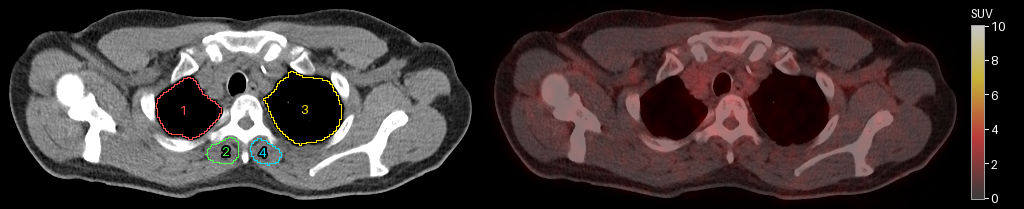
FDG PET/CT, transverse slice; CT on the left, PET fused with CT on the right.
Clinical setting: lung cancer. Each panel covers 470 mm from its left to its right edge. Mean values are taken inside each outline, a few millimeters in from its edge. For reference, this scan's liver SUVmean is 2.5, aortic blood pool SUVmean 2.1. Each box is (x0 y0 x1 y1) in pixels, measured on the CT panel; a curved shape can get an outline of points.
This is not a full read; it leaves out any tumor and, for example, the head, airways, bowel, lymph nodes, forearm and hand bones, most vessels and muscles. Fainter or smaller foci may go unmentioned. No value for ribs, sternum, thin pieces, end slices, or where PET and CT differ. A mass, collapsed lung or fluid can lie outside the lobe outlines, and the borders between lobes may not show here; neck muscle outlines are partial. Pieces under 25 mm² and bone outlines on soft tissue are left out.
The slice passes through the chest.
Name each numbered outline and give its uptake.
1: upper lobe of the right lung, mean SUV 0.6, well below the liver
2: right paraspinal muscles, mean SUV 0.9
3: upper lobe of the left lung, mean SUV 0.6, well below the liver
4: left paraspinal muscles, mean SUV 0.9
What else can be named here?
Left clavicle: (264 44 282 61)
Right clavicle: (206 45 222 61)
Right humerus: (55 73 87 108); mean SUV 0.8
Left scapula: outline 397,109 403,110 408,119 388,135 381,155 386,172 372,175 368,156 360,151 340,156 312,174 323,161 367,143 382,121; mean SUV 1.1
Right scapula: (67 92 115 161); mean SUV 0.9
Sternum: (213 31 275 55)
Vertebrae (parts of two levels): (213 95 276 143) and (242 149 247 162); mean SUV 1.8
Right ribs: (171 54 196 82) and (142 97 155 119) and (220 112 227 121) and (159 138 202 150)
Left ribs: (291 48 313 74) and (331 74 349 97) and (328 115 352 147)